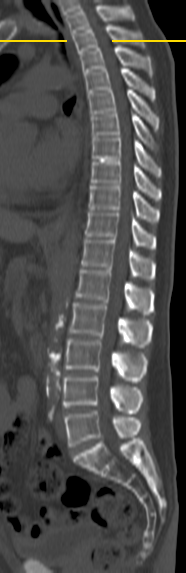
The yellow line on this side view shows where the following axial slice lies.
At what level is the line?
Level: T3.
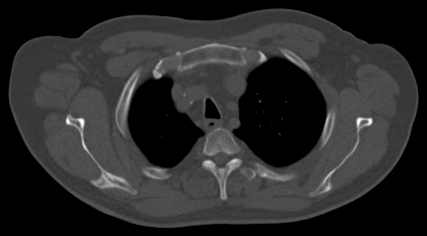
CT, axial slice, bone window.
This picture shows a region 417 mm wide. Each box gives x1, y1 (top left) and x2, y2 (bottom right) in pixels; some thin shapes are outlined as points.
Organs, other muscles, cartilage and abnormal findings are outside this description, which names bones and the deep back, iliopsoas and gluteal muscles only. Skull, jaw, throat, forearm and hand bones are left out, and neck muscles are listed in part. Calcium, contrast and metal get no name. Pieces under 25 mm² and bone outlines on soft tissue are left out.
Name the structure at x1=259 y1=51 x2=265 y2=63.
Left rib 1.
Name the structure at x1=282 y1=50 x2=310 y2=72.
Left rib 2.
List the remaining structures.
Left rib 3: x1=320 y1=111 x2=333 y2=147
Right paraspinal muscles: x1=182 y1=173 x2=216 y2=198
Left scapula: outline 358,117 369,117 372,123 360,130 354,151 332,174 330,189 313,194 324,177 353,148 357,139
Right rib 1: x1=152 y1=59 x2=162 y2=78
T3: x1=203 y1=128 x2=238 y2=155 and outline 240,161 241,164 232,169 225,179 225,198 220,197 219,181 210,170 203,166 203,162 206,165 215,165 217,168 227,168 228,165 238,164
Right scapula: outline 68,115 83,118 83,139 90,153 104,169 125,178 134,192 102,188 92,183 100,174 99,168 83,148 79,132 66,123
Right rib 3: x1=143 y1=168 x2=170 y2=178
Left paraspinal muscles: x1=228 y1=174 x2=259 y2=197
Part of T4: x1=242 y1=168 x2=255 y2=178 and x1=228 y1=159 x2=239 y2=164 and x1=205 y1=161 x2=215 y2=164
Sternum: x1=178 y1=42 x2=245 y2=68
Right rib 2: outline 137,70 138,76 128,101 123,135 115,121 115,110 125,85
Left rib 4: x1=254 y1=163 x2=291 y2=180